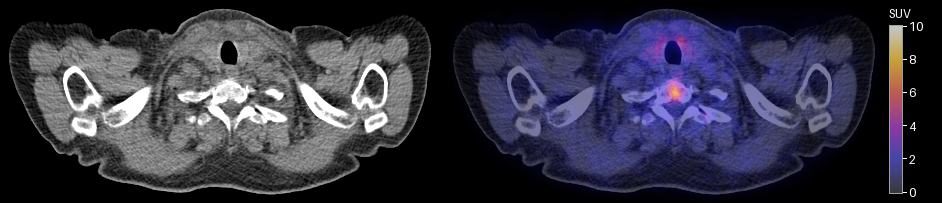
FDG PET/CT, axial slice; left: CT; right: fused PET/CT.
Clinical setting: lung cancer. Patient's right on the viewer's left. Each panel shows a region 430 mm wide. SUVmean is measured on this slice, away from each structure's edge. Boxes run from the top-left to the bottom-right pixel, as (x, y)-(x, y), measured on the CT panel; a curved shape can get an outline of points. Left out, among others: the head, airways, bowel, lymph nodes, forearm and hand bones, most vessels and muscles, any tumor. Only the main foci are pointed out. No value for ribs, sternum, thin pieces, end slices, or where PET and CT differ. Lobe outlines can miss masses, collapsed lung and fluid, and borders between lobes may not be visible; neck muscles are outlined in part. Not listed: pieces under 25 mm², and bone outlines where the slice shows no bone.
Level of the thoracic inlet.
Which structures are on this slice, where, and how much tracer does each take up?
Anatomy and uptake:
- Left thyroid lobe: (239, 48)-(247, 66)
- Right thyroid lobe: (209, 49)-(220, 69)
- Left deep back muscles: (237, 122)-(264, 149); SUVmean about 1.4
- Right deep back muscles: (200, 120)-(225, 146); SUVmean about 1.4
- Left clavicle: outline (300, 83) (305, 83) (332, 107) (355, 114) (354, 120) (341, 126) (319, 117) (304, 97); SUVmean about 1.0
- Right clavicle: (102, 86)-(150, 125); SUVmean about 1.0
- Left humerus: (352, 63)-(387, 112); SUVmean about 0.7
- Right humerus: (63, 65)-(101, 115); SUVmean about 0.8
- Left scapula: (362, 111)-(385, 132); SUVmean about 0.5
- Right scapula: (73, 112)-(97, 136); SUVmean about 0.8
- Vertebrae (parts of two levels): (205, 83)-(248, 130) and (242, 106)-(265, 124) and (198, 114)-(210, 124)
- Right rib: (178, 90)-(210, 102)
- Left ribs: (267, 89)-(282, 99) and (251, 102)-(286, 121)
There is a focus of increased uptake at the edge of the spine (peak SUV 7.0 in this picture), at (223, 79)-(238, 102). There is a focus of increased uptake in the lower neck, near the midline, next to the left thyroid lobe (peak SUV 4.9 in this picture), at (231, 35)-(243, 53). At the edge of a vertebra, degenerative change or muscle can take up FDG; infection, inflammation or a tumor can look the same.